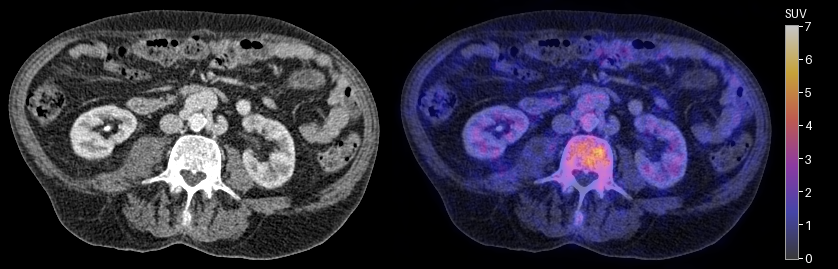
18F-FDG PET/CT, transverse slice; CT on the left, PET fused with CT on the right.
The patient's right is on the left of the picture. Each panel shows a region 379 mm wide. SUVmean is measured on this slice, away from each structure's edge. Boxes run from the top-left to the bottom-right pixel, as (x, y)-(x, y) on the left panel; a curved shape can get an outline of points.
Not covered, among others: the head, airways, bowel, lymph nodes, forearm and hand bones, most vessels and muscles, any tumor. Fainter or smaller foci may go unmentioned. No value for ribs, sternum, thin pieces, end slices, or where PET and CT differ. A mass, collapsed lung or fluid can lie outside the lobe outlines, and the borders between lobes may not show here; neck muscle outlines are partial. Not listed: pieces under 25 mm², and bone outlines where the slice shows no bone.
The slice passes through the abdomen.
Outlined structures:
Left kidney: (242, 114)-(295, 187); mean SUV 1.8
Right kidney: (70, 105)-(136, 158); mean SUV 1.7
Aorta: (188, 113)-(206, 130); mean SUV 2.1
IVC: (161, 114)-(183, 133); mean SUV 1.1
Left paraspinal muscles: (193, 198)-(247, 240); mean SUV 0.8
Right paraspinal muscles: (124, 188)-(181, 235); mean SUV 0.6
Left psoas muscle: (227, 147)-(250, 190); mean SUV 0.9
Right psoas muscle: (125, 136)-(166, 175); mean SUV 1.1
Vertebra: outline (184, 136) (203, 136) (215, 142) (220, 151) (220, 180) (240, 198) (212, 187) (208, 197) (207, 191) (201, 187) (188, 203) (188, 191) (181, 184) (174, 186) (164, 180) (142, 183) (167, 169) (174, 145); mean SUV 3.5